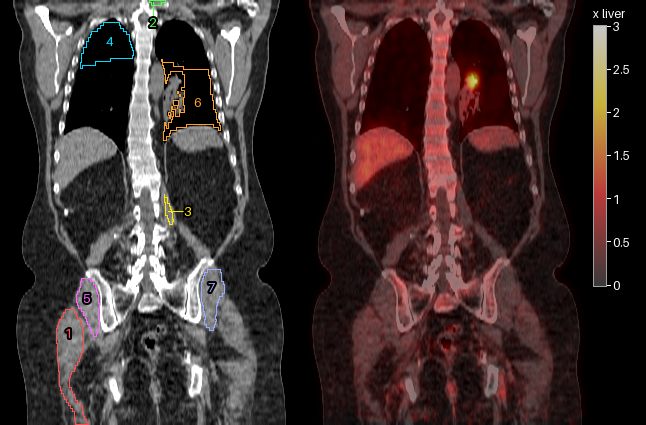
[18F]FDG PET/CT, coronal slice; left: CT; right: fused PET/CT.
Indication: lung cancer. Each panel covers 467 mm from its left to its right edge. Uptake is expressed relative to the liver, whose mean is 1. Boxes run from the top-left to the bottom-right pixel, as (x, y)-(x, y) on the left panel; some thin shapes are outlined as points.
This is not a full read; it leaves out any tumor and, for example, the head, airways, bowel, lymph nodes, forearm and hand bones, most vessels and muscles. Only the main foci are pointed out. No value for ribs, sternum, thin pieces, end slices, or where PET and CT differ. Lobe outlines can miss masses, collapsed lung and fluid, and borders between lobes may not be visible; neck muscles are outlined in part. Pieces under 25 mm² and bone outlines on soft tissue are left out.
The plane lies in the back part of the trunk.
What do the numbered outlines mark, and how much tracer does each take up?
1: right gluteus maximus, mean uptake 0.3 times the liver's
2: left deep back muscles
3: left psoas
4: right upper lobe, mean uptake 0.3 times the liver's
5: right gluteus medius, mean uptake 0.3 times the liver's
6: left lower lobe, mean uptake 0.4 times the liver's
7: left gluteus medius, mean uptake 0.2 times the liver's
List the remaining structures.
Liver: (57, 128)-(116, 186); mean uptake on this slice 1.1 times the whole liver's mean
Right lower lobe: (64, 59)-(132, 149); mean uptake 0.3 times the liver's
Left upper lobe: (156, 22)-(208, 68); mean uptake 0.3 times the liver's
Spleen: (173, 125)-(222, 152); mean uptake 0.7 times the liver's
Aorta: (150, 62)-(164, 99); mean uptake 0.7 times the liver's
Right deep back muscles: (120, 0)-(138, 11); mean uptake 0.5 times the liver's
Left gluteus maximus: (222, 303)-(254, 424); mean uptake 0.2 times the liver's
Left ilium: (184, 256)-(213, 321); mean uptake 0.5 times the liver's
Left hip bone: (184, 353)-(202, 396); mean uptake 0.2 times the liver's
Right ilium: (86, 272)-(117, 330); mean uptake 0.5 times the liver's
Right ischium: (109, 378)-(120, 402)
Sacrum: (138, 281)-(186, 315) and (112, 284)-(138, 321); mean uptake 0.4 times the liver's
Left scapula: outline (231, 28) (238, 28) (239, 33) (233, 47) (233, 74) (230, 96) (228, 102) (226, 102) (232, 74) (231, 44) (228, 40) (225, 40) (221, 31) (230, 31) and (238, 0)-(257, 18); mean uptake 0.3 times the liver's
Right scapula: outline (37, 6) (44, 6) (47, 9) (49, 24) (54, 34) (65, 34) (68, 28) (71, 28) (69, 36) (61, 36) (57, 44) (58, 74) (56, 78) (56, 93) (56, 41) (43, 24) (40, 16) (37, 15); mean uptake 0.3 times the liver's
Vertebrae (parts of 17 levels): (140, 0)-(148, 8) and (163, 3)-(167, 8) and (133, 9)-(142, 15) and (146, 9)-(156, 15) and (130, 16)-(154, 33) and (136, 34)-(152, 46) and (137, 47)-(150, 61) and (136, 62)-(149, 77) and (134, 75)-(147, 90) and (130, 91)-(148, 105) and (130, 106)-(151, 124) and (128, 125)-(151, 140) and (128, 141)-(154, 158) and (130, 159)-(159, 180) and (132, 178)-(159, 199) and (154, 203)-(159, 215) and (132, 206)-(139, 218) and (131, 225)-(144, 255) and (153, 225)-(167, 252) and (114, 234)-(118, 236) and (130, 244)-(135, 252) and (158, 244)-(164, 255) and (132, 256)-(145, 274) and (149, 256)-(160, 274) and (127, 266)-(130, 274) and (161, 266)-(164, 274) and (150, 272)-(160, 283) and (132, 275)-(142, 283); mean uptake 0.9 times the liver's
Right ribs: (90, 19)-(105, 27) and (117, 19)-(126, 21) and (132, 31)-(134, 36) and (78, 41)-(82, 49) and (72, 56)-(77, 65) and (68, 72)-(72, 80) and (65, 87)-(69, 96) and (64, 103)-(67, 111) and (59, 122)-(63, 133) and (54, 150)-(58, 161) and (54, 184)-(58, 193) and (64, 209)-(66, 215)
Left ribs: (157, 19)-(161, 24) and (195, 28)-(202, 36) and (207, 50)-(212, 61) and (211, 69)-(216, 77) and (214, 84)-(219, 93) and (216, 97)-(221, 105) and (219, 112)-(224, 124) and (224, 131)-(228, 143) and (231, 156)-(235, 165) and (236, 187)-(241, 193)
There is a focus of increased uptake in the chest, left of the midline, next to the left lower lobe (peak uptake 2.6 times the liver's mean), at (171, 72)-(183, 90).